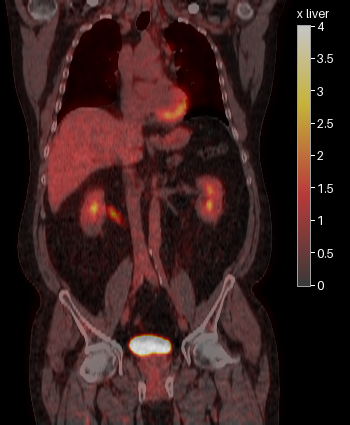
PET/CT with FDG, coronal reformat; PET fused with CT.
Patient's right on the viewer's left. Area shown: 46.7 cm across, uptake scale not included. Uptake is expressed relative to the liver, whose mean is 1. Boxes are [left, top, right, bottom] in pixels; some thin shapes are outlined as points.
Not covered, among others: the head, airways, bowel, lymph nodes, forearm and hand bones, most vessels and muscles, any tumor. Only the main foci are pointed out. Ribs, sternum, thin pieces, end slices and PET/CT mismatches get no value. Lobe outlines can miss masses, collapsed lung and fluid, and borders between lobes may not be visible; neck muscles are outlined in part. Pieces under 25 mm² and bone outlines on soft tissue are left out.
The plane lies in the middle of the trunk.
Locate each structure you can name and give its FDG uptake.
Left adrenal at [171, 175, 174, 180]. The bladder is at [130, 344, 170, 358], peak above the display maximum of 4 x liver. Left kidney, [195, 175, 223, 224], about 1.2 x liver. Right kidney, [81, 191, 105, 236], about 1.1 x liver. The liver is at [47, 106, 142, 211], mean uptake on this slice 1.0 times the whole liver's mean. Lower lobe of the left lung, [184, 100, 227, 124], about 0.1 x liver. Lower lobe of the right lung, outline 72,94 97,94 101,100 108,100 108,102 100,102 99,105 76,105 75,108 70,108 69,111 66,111 65,115 58,121 58,112 61,106 64,105 67,97 71,97, about 0.4 x liver. Middle lobe of the right lung [67, 72, 115, 102]: about 0.2 x liver. The upper lobe of the left lung is at [165, 22, 221, 105], about 0.3 x liver. Upper lobe of the right lung, [70, 19, 120, 74], about 0.3 x liver. Pancreas: [171, 153, 182, 165]. Stomach with its contents, [154, 128, 189, 149], about 0.8 x liver. Left lobe of the thyroid: [153, 6, 156, 18]. Right lobe of the thyroid: [136, 3, 139, 11]. Heart muscle outline 171,87 175,87 176,91 181,91 185,97 186,108 183,118 180,121 176,121 175,124 157,124 156,121 153,121 153,116 156,116 157,119 170,119 171,116 175,115 176,100 172,93 168,93: about 1.4 x liver. The left atrium is at [137, 84, 166, 115], about 0.7 x liver. Right atrium, [121, 87, 142, 121], about 0.7 x liver. Left ventricle, [155, 94, 175, 118], about 1.4 x liver. The aorta is at [148, 194, 160, 252] and [133, 44, 157, 68], about 0.7 x liver. The left iliac artery is at outline 153,253 158,253 161,268 172,291 172,296 180,315 172,297 165,290 165,287 161,286 160,278 154,268. Right iliac artery at [130, 272, 142, 296]. Left common iliac vein: [145, 262, 156, 286]. The left external iliac vein is at [178, 319, 186, 330]. The right common iliac vein is at [133, 262, 142, 280]. Right iliac vein: [120, 309, 127, 324]. IVC, [123, 150, 147, 261] and [124, 116, 142, 133], about 0.7 x liver. Portal or splenic vein: [107, 156, 114, 158] and [167, 159, 170, 161]. Pulmonary artery [138, 62, 160, 77]: about 0.7 x liver. Left gluteus medius, [231, 287, 257, 340], about 0.3 x liver. The right gluteus medius is at [48, 306, 66, 361], about 0.4 x liver. Left gluteus minimus [220, 297, 238, 343]: about 0.3 x liver. The right gluteus minimus is at [64, 309, 79, 358], about 0.3 x liver. The left iliopsoas muscle is at [172, 272, 222, 330] and [217, 375, 228, 396], about 0.3 x liver. The right iliopsoas muscle is at outline 122,262 129,262 129,286 123,308 116,319 110,336 105,336 96,327 93,327 86,318 83,318 75,303 79,303 83,309 91,312 92,316 99,316 100,312 103,312 105,308 105,297 109,281 118,271 and [84, 387, 93, 402], about 0.3 x liver. Left iliac bone and acetabulum, outline 228,275 232,275 234,280 221,303 216,322 216,340 201,340 194,352 189,353 188,365 181,352 181,344 188,334 192,334 193,331 201,327 217,300 220,299 222,287, about 0.3 x liver. Left pubis at [165, 375, 172, 396]. Right iliac bone and acetabulum, outline 61,291 67,291 74,308 80,312 82,318 92,328 96,328 105,337 110,337 111,341 115,341 118,344 122,353 121,374 119,374 119,362 113,361 110,355 106,355 105,352 94,352 93,355 90,352 85,352 86,341 84,334 76,324 70,309 63,305 59,299, about 0.3 x liver. Right pubis: [138, 381, 145, 402]. Left clavicle at [189, 6, 197, 11]. The right clavicle is at [87, 0, 96, 5]. Left femur [193, 341, 237, 368]: about 0.1 x liver. Right femur [79, 350, 115, 383]: about 0.2 x liver. Left humerus: [237, 3, 251, 18]. Right humerus [29, 0, 56, 21]: about 0.1 x liver. Right ribs: [100, 12, 110, 18] and [81, 25, 90, 30] and [72, 41, 77, 46] and [67, 56, 71, 61] and [63, 69, 68, 77] and [59, 84, 63, 93] and [56, 103, 60, 111] and [52, 122, 55, 130] and [45, 147, 47, 155] and [42, 175, 44, 183]. The left ribs are at [178, 19, 187, 24] and [198, 28, 205, 33] and [211, 47, 216, 52] and [216, 62, 221, 68] and [219, 78, 223, 83] and [222, 94, 226, 102] and [225, 109, 230, 118] and [232, 128, 237, 136] and [242, 153, 246, 161] and [247, 178, 250, 183].
Increased uptake in or close to the bladder lies at [129, 334, 170, 355]; peak above the display maximum of 4 x liver. Increased uptake in or close to the left kidney lies at [207, 200, 210, 208] and [209, 187, 210, 193]; highest among them: up to 2.6 x liver. Increased uptake in or close to the right kidney lies at [91, 203, 96, 211]; up to 2.6 x liver.
There is also increased uptake at [111, 209, 117, 218] (up to 2.6 x liver).